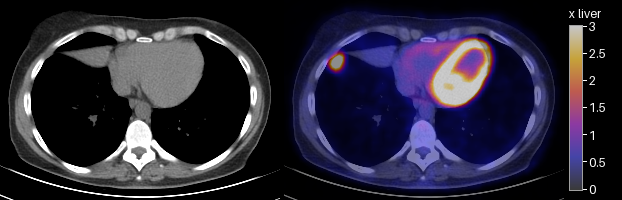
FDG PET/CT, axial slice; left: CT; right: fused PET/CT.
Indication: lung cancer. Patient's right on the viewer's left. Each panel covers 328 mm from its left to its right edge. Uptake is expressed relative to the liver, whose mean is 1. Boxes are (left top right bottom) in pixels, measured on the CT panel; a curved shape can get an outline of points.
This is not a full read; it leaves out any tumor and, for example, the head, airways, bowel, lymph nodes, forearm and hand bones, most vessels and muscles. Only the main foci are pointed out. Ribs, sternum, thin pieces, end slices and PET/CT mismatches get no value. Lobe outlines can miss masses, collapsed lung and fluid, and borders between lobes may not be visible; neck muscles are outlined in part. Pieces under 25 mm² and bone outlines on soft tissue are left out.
The slice passes through the chest.
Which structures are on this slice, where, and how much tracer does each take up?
The left lower lobe is at (152 56 249 163), mean uptake 0.2 times the liver's. Right lower lobe, (31 55 130 165), mean uptake 0.2 times the liver's. The right middle lobe is at (59 33 113 49). Left upper lobe: (196 34 233 74). Myocardium outline 189,42 196,44 204,56 200,82 185,100 174,105 162,104 156,97 174,98 192,85 199,69 198,52 190,46 180,50 152,78 149,86 146,76 172,51: peak over 3 x liver, where the scale ends. Right atrium, (108 55 144 92), mean uptake 0.8 times the liver's. The left ventricle is at (150 47 199 98), mean uptake 2.3 times the liver's. Right ventricle, (124 41 183 75), mean uptake 0.9 times the liver's. Aorta (135 102 151 118): mean uptake 0.7 times the liver's. The inferior vena cava is at (112 82 130 95). The left deep back muscles are at (143 164 182 179), mean uptake 0.4 times the liver's. Right deep back muscles, (99 164 134 178), mean uptake 0.3 times the liver's. The sternum is at (138 38 150 41). Vertebrae (parts of two levels): (125 121 153 156) and (123 155 154 169). The right ribs are at (54 33 74 46) and (31 60 42 79) and (25 94 30 115) and (33 129 49 153) and (105 142 125 160) and (64 163 89 172). The left ribs are at (213 36 225 45) and (239 57 249 74) and (250 87 255 105) and (240 115 250 138) and (152 140 177 161) and (194 150 229 169).
There is a focus of increased uptake in the right lung field, in or next to the right lower lobe (peak over 3 x liver, where the scale ends), at (44 52 60 71).